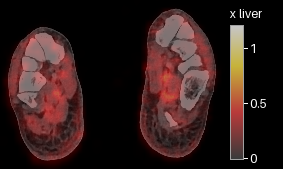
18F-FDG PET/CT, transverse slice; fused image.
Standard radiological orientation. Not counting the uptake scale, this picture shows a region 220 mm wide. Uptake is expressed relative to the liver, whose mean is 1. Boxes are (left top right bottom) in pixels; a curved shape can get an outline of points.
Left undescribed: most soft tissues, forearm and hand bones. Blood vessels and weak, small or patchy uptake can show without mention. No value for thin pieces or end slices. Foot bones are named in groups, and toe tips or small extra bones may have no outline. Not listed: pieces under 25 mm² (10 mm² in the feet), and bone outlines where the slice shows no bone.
Ankle or foot level.
Left tarsal bones (157 14 208 110) and (166 115 174 125): mean uptake 0.1 times the liver's. Right tarsal bones, (19 32 64 107), mean uptake 0.1 times the liver's.